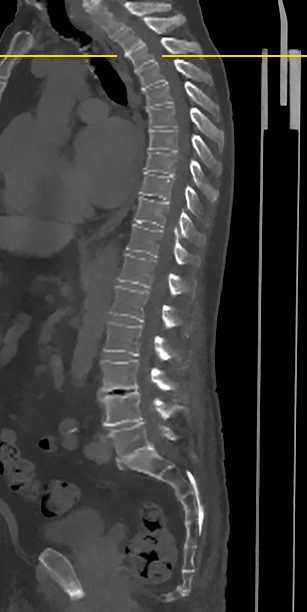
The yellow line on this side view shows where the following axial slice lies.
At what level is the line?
The line crosses the T3 vertebral body.
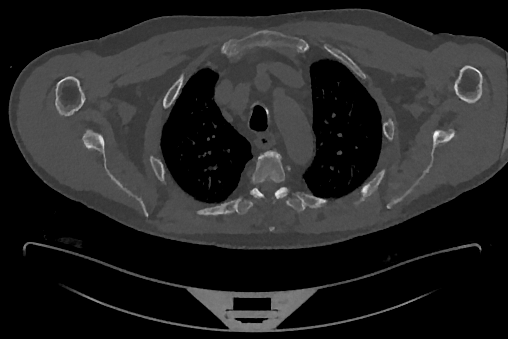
Axial CT, bone window.
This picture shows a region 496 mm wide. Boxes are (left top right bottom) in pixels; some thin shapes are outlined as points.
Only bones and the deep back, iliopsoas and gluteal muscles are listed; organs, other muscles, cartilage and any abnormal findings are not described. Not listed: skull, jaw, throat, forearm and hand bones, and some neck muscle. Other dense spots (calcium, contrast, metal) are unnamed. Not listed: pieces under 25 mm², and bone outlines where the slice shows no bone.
The part of T2 is at (264 151 276 153). The T3 vertebra is at (253 154 284 183) and (276 193 286 198). The part of T4 is at (236 201 252 213) and (287 199 304 210) and (250 188 263 196) and (274 187 287 195). Left 2nd rib at (325 45 366 78). Left 3rd rib at (384 119 393 139). Left 4th rib at (291 190 326 207) and (356 170 384 203). Right 2nd rib: (163 74 183 107). The right 3rd rib is at (150 156 166 184). The right 4th rib is at outline 249,184 248,194 236,205 234,211 216,215 197,212 206,207 231,201 244,192. Sternum at (237 30 293 52). The left humerus is at (455 64 483 102). Right humerus at (54 75 84 114). Left scapula at outline 438,130 451,130 454,135 446,145 438,146 434,150 431,168 416,188 393,206 387,206 395,199 402,198 426,171 432,158 433,133. The right scapula is at outline 85,135 101,136 108,171 132,196 144,204 147,215 133,198 111,180 102,155 86,149 83,143. The left deep back muscles are at (274 204 309 226). Right deep back muscles at (233 204 266 227).